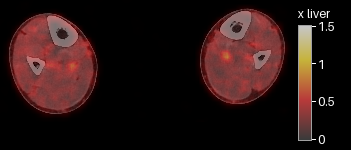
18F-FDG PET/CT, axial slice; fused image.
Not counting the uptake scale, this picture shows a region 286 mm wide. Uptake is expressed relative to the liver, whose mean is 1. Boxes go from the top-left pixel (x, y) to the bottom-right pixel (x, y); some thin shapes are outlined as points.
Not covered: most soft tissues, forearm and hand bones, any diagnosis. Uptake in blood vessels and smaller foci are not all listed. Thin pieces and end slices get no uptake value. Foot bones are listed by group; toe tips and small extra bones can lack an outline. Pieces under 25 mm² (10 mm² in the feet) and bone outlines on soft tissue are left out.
The slice passes through the lower legs.
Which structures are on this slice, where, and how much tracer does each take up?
Left fibula at (255, 49) to (271, 69). Right fibula at (27, 56) to (43, 74). Left tibia (221, 10) to (252, 38): mean uptake 0.1 times the liver's. The right tibia is at (47, 15) to (77, 46), mean uptake 0.1 times the liver's.